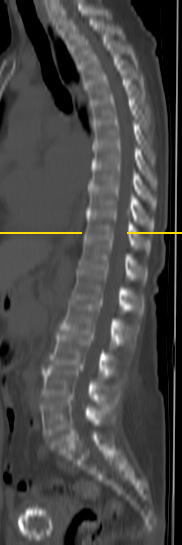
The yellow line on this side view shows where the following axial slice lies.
The slice is at T11.
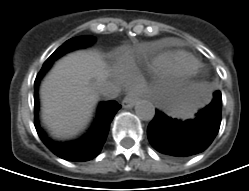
Axial CT, soft-tissue window.
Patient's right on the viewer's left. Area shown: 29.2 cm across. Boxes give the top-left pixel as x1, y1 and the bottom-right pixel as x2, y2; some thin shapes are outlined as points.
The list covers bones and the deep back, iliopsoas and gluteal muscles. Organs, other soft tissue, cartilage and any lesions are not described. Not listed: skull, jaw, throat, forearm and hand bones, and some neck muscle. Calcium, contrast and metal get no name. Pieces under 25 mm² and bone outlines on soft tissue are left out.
[{"structure": "T11", "location": "x1=112 y1=113 x2=143 y2=158"}, {"structure": "left rib 6", "location": "x1=199 y1=47 x2=213 y2=58"}, {"structure": "left rib 7", "location": "x1=217 y1=67 x2=226 y2=79"}, {"structure": "left rib 8", "location": "x1=222 y1=92 x2=225 y2=105"}, {"structure": "left rib 9", "location": "x1=219 y1=120 x2=225 y2=135"}, {"structure": "left rib 10", "location": "x1=186 y1=156 x2=202 y2=165"}, {"structure": "left rib 11", "location": "x1=148 y1=148 x2=158 y2=159"}, {"structure": "right rib 6", "location": "x1=40 y1=45 x2=54 y2=62"}, {"structure": "right rib 7", "location": "x1=28 y1=72 x2=35 y2=85"}, {"structure": "right rib 8", "location": "x1=29 y1=95 x2=33 y2=110"}, {"structure": "right rib 9", "location": "x1=30 y1=123 x2=38 y2=140"}, {"structure": "right rib 10", "location": "x1=58 y1=159 x2=74 y2=167"}, {"structure": "right rib 11", "location": "x1=96 y1=154 x2=104 y2=160"}, {"structure": "left paraspinal muscles", "location": "x1=131 y1=158 x2=171 y2=171"}, {"structure": "right paraspinal muscles", "location": "x1=90 y1=157 x2=123 y2=171"}]